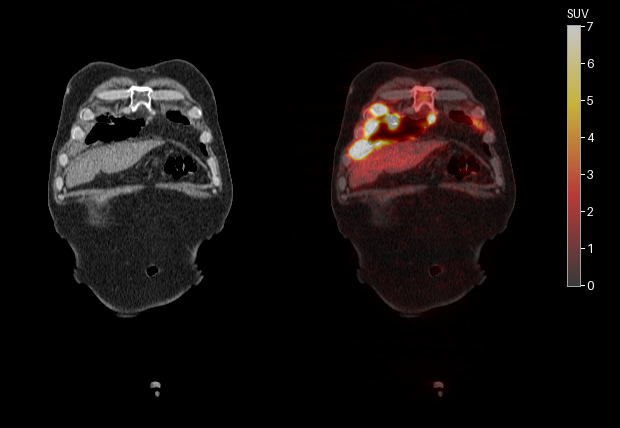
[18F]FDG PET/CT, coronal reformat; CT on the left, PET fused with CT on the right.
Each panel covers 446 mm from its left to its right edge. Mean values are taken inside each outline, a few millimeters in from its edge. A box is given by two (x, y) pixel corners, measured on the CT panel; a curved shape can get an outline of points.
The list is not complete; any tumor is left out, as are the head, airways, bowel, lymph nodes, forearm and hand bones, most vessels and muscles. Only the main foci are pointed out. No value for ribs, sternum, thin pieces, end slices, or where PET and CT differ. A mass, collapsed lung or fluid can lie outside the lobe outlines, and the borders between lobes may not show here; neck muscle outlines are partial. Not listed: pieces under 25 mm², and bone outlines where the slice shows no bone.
The plane lies in the front part of the trunk.
Liver (66, 141)-(161, 187): SUVmean 1.8. Left upper lobe at (168, 115)-(187, 123) and (201, 145)-(204, 151). Stomach at (152, 158)-(159, 164). The sternum is at (129, 86)-(151, 110).
Increased uptake in the chest, right of the midline, next to the liver covers (65, 103)-(117, 159) (peak above SUV 7, the top of the scale). There is a focus of increased uptake in the chest, left of the midline (peak above SUV 7, the top of the scale), at (138, 111)-(152, 127). There is a focus of increased uptake in the chest, left of the midline (peak SUV 3.9 in this picture), at (189, 118)-(198, 129).